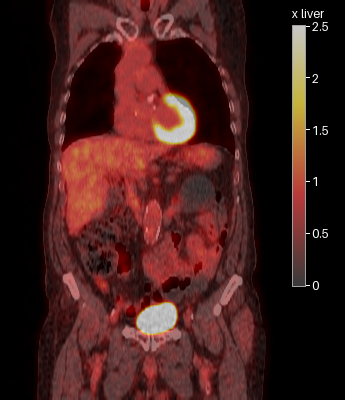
FDG PET/CT, coronal slice; PET fused with CT.
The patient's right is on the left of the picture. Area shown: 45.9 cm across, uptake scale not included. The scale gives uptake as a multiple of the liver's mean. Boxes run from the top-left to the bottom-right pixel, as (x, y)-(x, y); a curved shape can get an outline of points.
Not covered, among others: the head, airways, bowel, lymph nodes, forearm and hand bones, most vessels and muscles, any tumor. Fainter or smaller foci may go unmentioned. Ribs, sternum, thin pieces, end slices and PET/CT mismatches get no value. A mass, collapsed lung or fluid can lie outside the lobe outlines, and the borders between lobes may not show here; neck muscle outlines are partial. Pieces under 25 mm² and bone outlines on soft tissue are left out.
The plane lies in the middle of the trunk.
| Structure | Location | Uptake |
|---|---|---|
| urinary bladder | (137, 303)-(175, 333) | peak above 2.5 times the liver's mean, the top of the scale |
| liver | (62, 134)-(168, 233) | mean uptake on this slice 1.0 times the whole liver's mean |
| left lower lobe | (193, 103)-(234, 152) | mean uptake 0.2 times the liver's |
| right lower lobe | (62, 119)-(112, 149) | mean uptake 0.2 times the liver's |
| right middle lobe | (66, 84)-(112, 127) | mean uptake 0.2 times the liver's |
| left upper lobe | (156, 37)-(227, 121) | mean uptake 0.2 times the liver's |
| right upper lobe | (72, 44)-(120, 83) | mean uptake 0.2 times the liver's |
| pancreas | (138, 178)-(146, 190) and (168, 166)-(180, 171) | - |
| stomach | (185, 144)-(221, 171) | mean uptake 0.8 times the liver's |
| left thyroid lobe | (149, 6)-(156, 18) | - |
| right thyroid lobe | (131, 6)-(143, 21) | - |
| myocardium | outline (169, 100) (177, 100) (178, 103) (188, 106) (194, 116) (194, 133) (189, 137) (189, 140) (184, 140) (183, 143) (165, 143) (164, 140) (157, 140) (151, 130) (151, 125) (153, 125) (165, 137) (183, 137) (189, 130) (190, 119) (186, 112) (183, 108) (177, 108) (176, 105) (165, 105) | peak above 2.5 times the liver's mean, the top of the scale |
| right atrium | (112, 103)-(148, 136) | mean uptake 0.8 times the liver's |
| left ventricle | (149, 106)-(189, 136) | mean uptake 1.5 times the liver's |
| right ventricle | (146, 131)-(154, 140) | - |
| aorta | (115, 47)-(151, 111) and (143, 200)-(161, 243) | mean uptake 0.8 times the liver's |
| left external iliac or femoral artery | (187, 309)-(192, 318) | - |
| right external iliac or femoral artery | (111, 306)-(117, 315) | - |
| left external iliac or femoral vein | (184, 316)-(190, 327) | - |
| right external iliac or femoral vein | (111, 312)-(117, 324) | - |
| portal and splenic vein | (118, 169)-(144, 177) and (165, 175)-(174, 180) | - |
| pulmonary artery | (135, 69)-(159, 93) | mean uptake 0.8 times the liver's |
| left gluteus minimus | (231, 291)-(237, 302) | - |
| left iliopsoas | (195, 284)-(224, 352) | mean uptake 0.4 times the liver's |
| right iliopsoas | (78, 287)-(107, 349) | mean uptake 0.4 times the liver's |
| left ilium | (221, 275)-(241, 305) and (214, 306)-(219, 315) | mean uptake 0.5 times the liver's |
| left pubic bone | (152, 328)-(179, 349) | mean uptake 0.5 times the liver's |
| right pubic bone | (123, 325)-(148, 349) | mean uptake 0.5 times the liver's |
| right ilium | (64, 272)-(78, 299) | - |
| left clavicle | (154, 16)-(172, 36) | mean uptake 0.4 times the liver's |
| right clavicle | (116, 19)-(137, 40) | mean uptake 0.4 times the liver's |
| right ribs | (105, 34)-(118, 43) and (90, 44)-(95, 52) and (78, 59)-(82, 68) and (68, 75)-(72, 80) and (64, 91)-(69, 102) and (60, 112)-(64, 121) and (59, 134)-(63, 143) and (57, 162)-(60, 171) and (59, 184)-(63, 190) | - |
| left ribs | (171, 28)-(186, 36) and (196, 41)-(202, 46) and (209, 56)-(214, 61) and (218, 66)-(223, 74) and (223, 81)-(226, 93) and (229, 103)-(233, 111) and (231, 122)-(235, 133) and (235, 150)-(238, 158) and (234, 172)-(238, 183) | - |